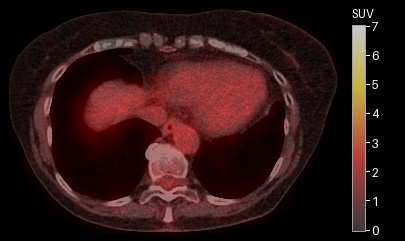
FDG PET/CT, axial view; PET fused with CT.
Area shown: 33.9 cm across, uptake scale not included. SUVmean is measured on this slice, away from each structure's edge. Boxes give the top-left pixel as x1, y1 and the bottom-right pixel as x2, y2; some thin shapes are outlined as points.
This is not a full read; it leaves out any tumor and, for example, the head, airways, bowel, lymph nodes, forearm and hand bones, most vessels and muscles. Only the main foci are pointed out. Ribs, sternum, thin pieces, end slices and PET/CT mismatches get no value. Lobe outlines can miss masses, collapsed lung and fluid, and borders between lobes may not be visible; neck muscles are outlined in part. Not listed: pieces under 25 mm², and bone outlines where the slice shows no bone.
Level of the lung bases and upper abdomen.
Anatomy and uptake:
- Liver: x1=92 y1=84 x2=142 y2=120
- Left lower lobe: x1=192 y1=104 x2=284 y2=197; SUVmean 0.5
- Right lower lobe: x1=49 y1=56 x2=159 y2=199; SUVmean 0.5
- Right middle lobe: x1=85 y1=49 x2=130 y2=60
- Myocardium: outline 245,67 258,70 264,76 267,83 264,105 238,131 224,135 203,131 194,117 194,104 223,78; SUVmean 1.8
- Right atrium: x1=160 y1=92 x2=167 y2=97
- Left ventricle: x1=211 y1=75 x2=261 y2=122; SUVmean 2.0
- Right ventricle: x1=165 y1=61 x2=244 y2=105; SUVmean 1.7
- Aorta: x1=174 y1=126 x2=199 y2=154; SUVmean 2.0
- Inferior vena cava: x1=137 y1=106 x2=165 y2=126; SUVmean 1.8
- Left deep back muscles: x1=174 y1=201 x2=219 y2=219; SUVmean 0.8
- Right deep back muscles: x1=122 y1=201 x2=162 y2=217; SUVmean 0.9
- Vertebrae (parts of two levels): x1=149 y1=146 x2=187 y2=180 and x1=140 y1=184 x2=198 y2=203 and x1=163 y1=206 x2=171 y2=220; SUVmean 1.3
- Right ribs: x1=82 y1=44 x2=99 y2=54 and x1=51 y1=66 x2=65 y2=82 and x1=45 y1=98 x2=51 y2=114 and x1=48 y1=127 x2=51 y2=145 and x1=55 y1=173 x2=76 y2=197 and x1=108 y1=197 x2=130 y2=205
- Left ribs: x1=242 y1=51 x2=259 y2=62 and x1=274 y1=72 x2=285 y2=85 and x1=285 y1=93 x2=293 y2=106 and x1=285 y1=120 x2=287 y2=134 and x1=269 y1=158 x2=281 y2=180 and x1=206 y1=195 x2=233 y2=203